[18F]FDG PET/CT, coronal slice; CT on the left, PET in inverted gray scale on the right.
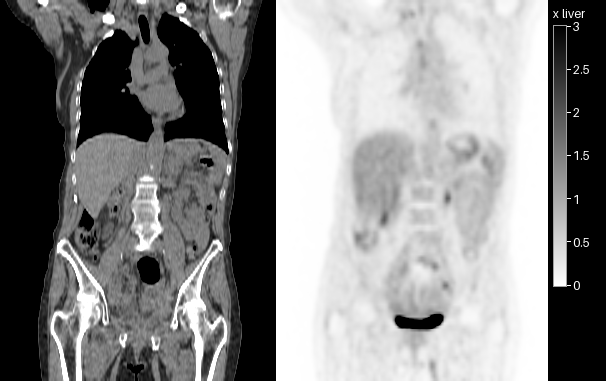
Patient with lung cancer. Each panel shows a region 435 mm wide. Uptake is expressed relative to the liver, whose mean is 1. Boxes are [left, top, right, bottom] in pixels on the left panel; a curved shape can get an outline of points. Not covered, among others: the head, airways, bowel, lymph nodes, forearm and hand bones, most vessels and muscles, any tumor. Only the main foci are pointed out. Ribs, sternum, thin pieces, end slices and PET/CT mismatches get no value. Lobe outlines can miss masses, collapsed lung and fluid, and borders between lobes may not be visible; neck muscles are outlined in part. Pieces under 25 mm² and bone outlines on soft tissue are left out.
The plane lies in the middle of the trunk.
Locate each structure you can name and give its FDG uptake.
Left adrenal: [165, 159, 168, 171]. Bladder, [119, 315, 158, 327], peak above the display maximum of 3 x liver. Left kidney: [178, 190, 189, 199]. Liver [76, 134, 141, 218]: here 1.1 times the whole liver's mean. Lower lobe of the left lung, [164, 100, 228, 152], about 0.3 x liver. The lower lobe of the right lung is at [77, 100, 152, 146], about 0.3 x liver. The middle lobe of the right lung is at [80, 84, 136, 105], about 0.2 x liver. Upper lobe of the left lung, [157, 12, 218, 102], about 0.2 x liver. Upper lobe of the right lung [82, 31, 136, 93]: about 0.2 x liver. Pancreas: [170, 156, 183, 177] and [186, 159, 190, 165]. Spleen at [209, 147, 224, 168]. The stomach with its contents is at [167, 137, 201, 158], about 0.8 x liver. Heart muscle at [174, 109, 183, 118]. Left atrium [141, 84, 177, 111]: about 0.7 x liver. The aorta is at [146, 125, 163, 171] and [146, 44, 166, 61], about 0.7 x liver. The left iliac artery is at [161, 244, 166, 261] and [170, 272, 173, 280]. The right iliac artery is at [119, 247, 128, 261]. Right external iliac artery at [110, 275, 113, 280]. Left iliac vein at [152, 240, 161, 249]. Left external iliac vein at [172, 281, 175, 289]. Right iliac vein at [126, 237, 136, 249]. Right external iliac vein at [107, 281, 112, 286]. The IVC is at [125, 147, 141, 193], about 0.9 x liver. The pulmonary artery is at [141, 62, 168, 83], about 0.7 x liver. The left gluteus medius is at [208, 253, 227, 314], about 0.3 x liver. The right gluteus medius is at [50, 256, 65, 311], about 0.3 x liver. The left gluteus minimus is at [200, 272, 213, 314]. Right gluteus minimus, [60, 259, 76, 311], about 0.3 x liver. Left iliopsoas muscle outline 163,206 165,206 169,221 172,222 182,240 184,268 186,269 187,265 190,265 195,259 201,259 197,268 180,286 175,283 165,255 164,225 162,221: about 0.4 x liver. Right iliopsoas muscle outline 126,212 128,215 126,222 127,233 123,255 118,259 115,268 112,269 103,286 99,286 95,278 85,268 82,259 86,259 91,265 99,264 99,259 102,258 105,250 110,246 113,237 116,236: about 0.4 x liver. The left iliac bone and acetabulum are at outline 213,240 219,240 222,249 219,249 209,259 201,278 199,299 202,300 204,308 194,308 193,305 192,308 179,311 177,327 170,327 179,290 187,278 193,274 197,265 200,264 210,249, about 0.3 x liver. The left ischiopubic ramus is at [151, 334, 159, 349]. Right iliac bone and acetabulum outline 59,240 68,240 71,249 74,250 82,264 85,265 85,268 98,286 101,287 106,303 107,324 103,324 102,312 95,305 88,305 87,302 81,302 80,299 77,299 80,289 79,281 72,262 65,255 57,252: about 0.5 x liver. Right ischiopubic ramus: [119, 334, 125, 346]. Left clavicle: [177, 3, 185, 11]. The right clavicle is at [103, 16, 113, 24]. Left femur [180, 303, 226, 380]: about 0.2 x liver. The right femur is at [50, 300, 99, 380], about 0.2 x liver. Left humerus [214, 0, 240, 18]: about 0.1 x liver. Right humerus at [39, 0, 47, 5]. Vertebrae (parts of five levels), [138, 0, 145, 2] and [141, 175, 152, 183] and [134, 184, 157, 205] and [132, 206, 158, 227] and [134, 228, 161, 249], about 0.7 x liver. Right ribs: [103, 31, 112, 40] and [91, 47, 96, 55] and [80, 69, 85, 74] and [78, 84, 80, 90] and [76, 97, 79, 105] and [76, 112, 79, 121] and [75, 128, 79, 136] and [72, 153, 74, 161] and [72, 175, 75, 183]. Left ribs at [179, 12, 188, 24] and [200, 34, 206, 43] and [212, 53, 216, 61] and [217, 69, 221, 77] and [219, 84, 223, 93] and [222, 100, 224, 108] and [224, 119, 226, 127] and [228, 141, 231, 152] and [227, 166, 229, 174] and [220, 190, 223, 196].
On PET there is increased uptake at [118, 315, 166, 327], in or next to the bladder (peak above the display maximum of 3 x liver).